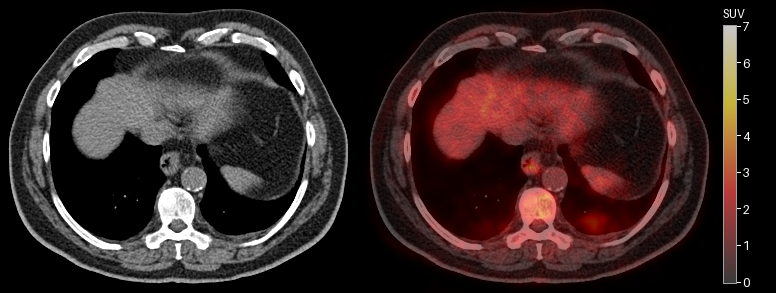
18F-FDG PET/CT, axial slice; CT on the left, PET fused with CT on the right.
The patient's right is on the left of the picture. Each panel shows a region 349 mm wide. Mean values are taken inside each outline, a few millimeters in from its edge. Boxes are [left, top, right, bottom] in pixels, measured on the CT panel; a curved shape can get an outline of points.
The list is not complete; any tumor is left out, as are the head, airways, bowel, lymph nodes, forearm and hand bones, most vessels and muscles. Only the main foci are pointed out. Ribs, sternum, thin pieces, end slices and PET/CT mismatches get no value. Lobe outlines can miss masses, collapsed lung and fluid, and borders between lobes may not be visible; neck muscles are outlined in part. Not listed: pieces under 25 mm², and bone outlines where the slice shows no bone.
Level of the lung bases and upper abdomen.
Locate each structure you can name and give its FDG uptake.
Structures:
Liver: [75, 76, 157, 157] and [188, 96, 204, 105]; SUVmean 2.3
Left lower lobe: outline 201,146 226,185 245,198 256,201 280,198 295,188 300,176 294,198 286,211 271,225 251,234 230,235 218,231 201,211 208,182 198,152; SUVmean 1.2
Right lower lobe: [50, 110, 163, 240]; SUVmean 0.5
Right middle lobe: [51, 49, 117, 117]; SUVmean 0.5
Left upper lobe: outline 262,53 268,53 277,61 288,76 292,89 276,82
Spleen: [221, 166, 258, 191]; SUVmean 2.0
Right ventricle: [167, 95, 184, 108]
Aorta: [181, 167, 206, 189]; SUVmean 1.4
Inferior vena cava: [141, 121, 166, 145]; SUVmean 1.4
Left deep back muscles: [182, 243, 226, 265]; SUVmean 0.9
Right deep back muscles: [127, 243, 174, 265]; SUVmean 0.8
Vertebrae (parts of two levels): [147, 189, 207, 248] and [176, 243, 180, 257]; SUVmean 2.8
Right ribs: [73, 49, 89, 66] and [47, 81, 58, 106] and [44, 133, 49, 162] and outline 55,196 67,214 82,229 102,243 117,244 121,248 101,248 84,239 71,228 59,212
Left ribs: [290, 72, 303, 94] and [307, 123, 314, 146] and outline 305,181 303,194 288,220 263,242 242,245 260,240 281,222 295,200 299,187